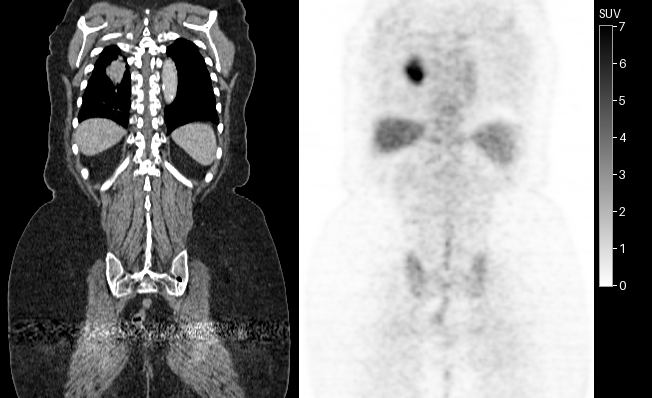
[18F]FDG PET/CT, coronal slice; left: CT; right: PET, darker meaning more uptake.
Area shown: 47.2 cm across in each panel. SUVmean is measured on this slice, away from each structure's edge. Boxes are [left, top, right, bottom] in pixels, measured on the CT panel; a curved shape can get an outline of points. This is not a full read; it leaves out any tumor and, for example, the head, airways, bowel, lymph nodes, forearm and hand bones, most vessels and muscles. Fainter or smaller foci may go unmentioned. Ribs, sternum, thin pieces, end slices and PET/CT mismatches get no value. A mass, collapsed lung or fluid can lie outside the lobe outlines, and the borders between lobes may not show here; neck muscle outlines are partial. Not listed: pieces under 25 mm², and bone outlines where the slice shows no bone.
The plane lies in the back part of the trunk.
Liver [76, 118, 124, 155]: mean SUV 3.7. Lower lobe of the left lung [165, 39, 218, 132]: mean SUV 0.8, well below the liver. The lower lobe of the right lung is at [78, 47, 129, 127] and [118, 54, 127, 70], mean SUV 1.1, well below the liver. Spleen, [172, 124, 215, 164], mean SUV 2.8, below the liver. The aorta is at [162, 58, 176, 102], mean SUV 2.2, below the liver. Left paraspinal muscles, [151, 169, 188, 269] and [149, 11, 168, 37], mean SUV 1.0. Right paraspinal muscles [104, 169, 145, 271] and [125, 17, 142, 42]: mean SUV 1.0. Left gluteus maximus, [165, 261, 235, 397], mean SUV 0.8. The right gluteus maximus is at [69, 259, 127, 397], mean SUV 0.8. Left pelvic bone [172, 250, 187, 294]: mean SUV 2.4. The right pelvic bone is at [106, 252, 122, 292], mean SUV 2.5. Sacrum [115, 261, 178, 296]: mean SUV 1.8. The left scapula is at outline 211,11 215,11 215,18 208,28 208,35 216,51 218,70 214,51 205,32 184,25 195,24 196,26 201,26 207,22, mean SUV 1.3. Right scapula, outline 81,17 83,17 84,22 89,28 97,28 105,23 85,36 77,65 78,54 83,42 82,30 78,27 78,21, mean SUV 1.2. Vertebrae (parts of 16 levels), [144, 19, 147, 25] and [143, 28, 148, 35] and [127, 34, 131, 38] and [158, 34, 165, 40] and [139, 38, 154, 46] and [127, 45, 143, 59] and [148, 47, 159, 53] and [135, 58, 140, 67] and [151, 58, 154, 68] and [137, 75, 141, 87] and [150, 75, 154, 87] and [137, 90, 142, 100] and [150, 90, 155, 100] and [137, 105, 142, 112] and [150, 105, 155, 115] and [137, 118, 141, 127] and [153, 118, 157, 129] and [133, 133, 143, 153] and [151, 133, 160, 155] and [133, 152, 139, 162] and [155, 156, 160, 164] and [139, 160, 154, 174] and [134, 171, 136, 175] and [155, 171, 159, 175] and [144, 178, 150, 190] and [145, 197, 149, 209] and [146, 214, 150, 230] and [146, 231, 150, 245] and [145, 246, 150, 258], mean SUV 1.8. The right ribs are at [104, 34, 117, 38] and [117, 43, 128, 50] and [92, 47, 102, 55] and [127, 56, 133, 63] and [85, 64, 92, 74] and [131, 71, 136, 80] and [80, 81, 86, 89] and [131, 84, 136, 95] and [78, 98, 81, 106] and [131, 99, 136, 108] and [130, 116, 135, 123] and [73, 118, 77, 127] and [128, 135, 133, 142] and [73, 145, 77, 153] and outline 126,158 128,160 127,164 121,172 114,178 106,189 102,189 104,182 113,177 118,167 and [82, 169, 87, 177]. Left ribs at [166, 32, 178, 38] and [194, 41, 204, 48] and [159, 45, 165, 52] and [205, 58, 211, 65] and [156, 58, 160, 67] and [155, 71, 158, 82] and [210, 73, 216, 82] and [156, 84, 158, 93] and [214, 88, 218, 95] and [156, 99, 159, 108] and [216, 103, 219, 112] and [158, 116, 161, 123] and [217, 124, 221, 132] and [161, 135, 165, 142] and [217, 148, 220, 157] and outline 165,163 169,163 179,175 188,180 190,185 186,185 177,177 175,177 167,168 and [205, 173, 211, 181].
There is a focus of increased uptake in the chest, right of the midline, next to the lower lobe of the right lung (peak above the display maximum of SUV 7), at [107, 62, 123, 82].